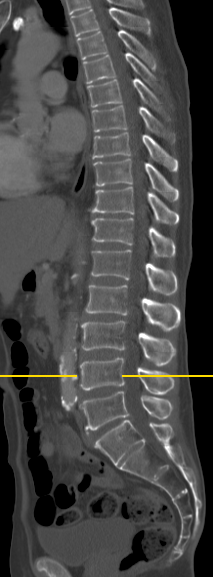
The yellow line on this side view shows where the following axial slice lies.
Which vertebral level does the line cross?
The line crosses the L4 vertebral body.
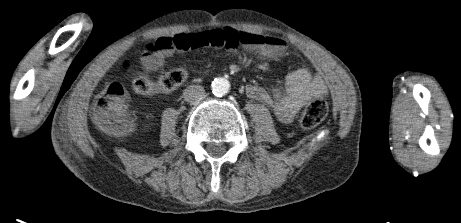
Axial CT, soft-tissue window.
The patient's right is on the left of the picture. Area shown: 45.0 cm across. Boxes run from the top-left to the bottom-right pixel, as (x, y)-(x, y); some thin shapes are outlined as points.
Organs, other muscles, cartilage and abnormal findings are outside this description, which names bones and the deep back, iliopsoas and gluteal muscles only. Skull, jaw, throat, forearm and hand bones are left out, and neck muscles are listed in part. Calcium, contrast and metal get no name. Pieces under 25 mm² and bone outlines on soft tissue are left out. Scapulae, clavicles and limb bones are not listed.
L4 vertebra: (186, 100)-(246, 191). Left hip bone at (317, 131)-(323, 139). The left deep back muscles are at (223, 159)-(288, 201). Right deep back muscles at (149, 160)-(209, 201). The left psoas is at (247, 103)-(276, 142). Right psoas at (160, 109)-(177, 144).